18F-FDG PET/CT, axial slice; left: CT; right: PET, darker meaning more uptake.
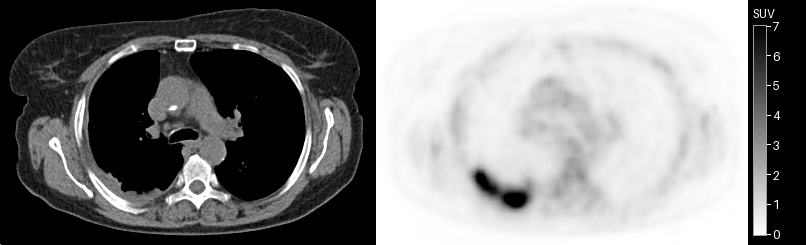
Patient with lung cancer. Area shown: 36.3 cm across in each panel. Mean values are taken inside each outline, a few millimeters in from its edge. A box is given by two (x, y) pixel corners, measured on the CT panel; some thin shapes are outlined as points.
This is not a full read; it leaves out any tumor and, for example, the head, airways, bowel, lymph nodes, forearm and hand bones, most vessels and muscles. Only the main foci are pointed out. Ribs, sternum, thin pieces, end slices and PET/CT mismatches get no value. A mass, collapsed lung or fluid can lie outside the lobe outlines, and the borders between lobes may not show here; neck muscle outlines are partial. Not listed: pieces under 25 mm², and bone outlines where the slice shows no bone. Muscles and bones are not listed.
The slice passes through the chest.
| Structure | Location | Uptake |
|---|---|---|
| lower lobe of the left lung | (215, 147)-(297, 200) | mean SUV 0.5 |
| lower lobe of the right lung | (162, 151)-(181, 189) | - |
| upper lobe of the left lung | (190, 50)-(303, 157) | mean SUV 0.5 |
| upper lobe of the right lung | (89, 51)-(180, 189) | mean SUV 0.5 |
| aorta | (159, 78)-(188, 107) and (199, 136)-(226, 164) | mean SUV 1.7 |
| pulmonary artery | (189, 87)-(229, 135) | mean SUV 1.6 |
Increased uptake in the chest, right of the midline, next to the upper lobe of the right lung and a right rib covers (95, 168)-(156, 209) (peak above the display maximum of SUV 7).